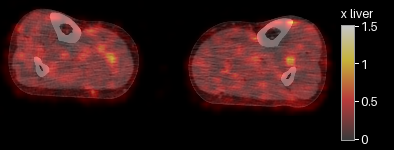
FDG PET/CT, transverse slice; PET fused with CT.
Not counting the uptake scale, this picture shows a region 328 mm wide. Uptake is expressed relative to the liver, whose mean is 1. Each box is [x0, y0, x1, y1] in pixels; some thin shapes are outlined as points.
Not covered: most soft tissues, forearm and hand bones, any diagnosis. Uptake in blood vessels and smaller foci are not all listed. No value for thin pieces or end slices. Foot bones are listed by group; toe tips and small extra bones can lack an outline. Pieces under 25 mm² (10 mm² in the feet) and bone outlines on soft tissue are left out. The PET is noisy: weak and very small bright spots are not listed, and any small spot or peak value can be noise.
Lower legs.
Left fibula at [281, 67, 295, 85]. The right fibula is at [34, 57, 48, 76]. Left tibia [257, 18, 292, 47]: about 0.1 x liver. The right tibia is at [50, 12, 81, 43], about 0.2 x liver.